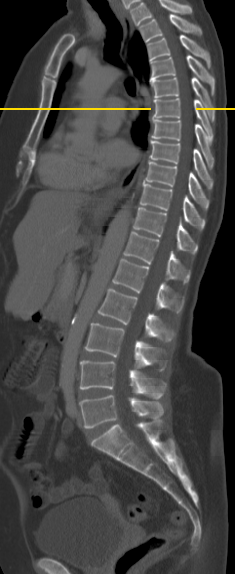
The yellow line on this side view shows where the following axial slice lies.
The line crosses the T6 vertebral body.
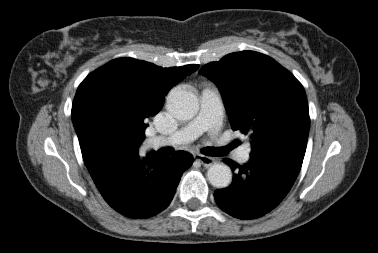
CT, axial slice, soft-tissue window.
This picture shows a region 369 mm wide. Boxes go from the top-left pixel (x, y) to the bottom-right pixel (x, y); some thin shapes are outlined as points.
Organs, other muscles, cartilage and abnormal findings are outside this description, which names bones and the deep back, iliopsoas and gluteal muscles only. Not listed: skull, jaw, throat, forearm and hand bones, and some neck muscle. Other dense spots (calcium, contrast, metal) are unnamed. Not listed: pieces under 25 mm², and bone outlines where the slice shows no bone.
On this slice:
- Part of T5: (192, 223) to (197, 231)
- T6 vertebra: (180, 172) to (207, 202) and (171, 207) to (224, 222)
- Left 3rd rib: (242, 44) to (265, 52)
- Left 4th rib: (294, 70) to (307, 86)
- Left 5th rib: (309, 102) to (314, 118)
- Left 6th rib: (300, 139) to (311, 180)
- Right 3rd rib: (118, 52) to (133, 57)
- Right 4th rib: (74, 70) to (88, 86)
- Right 5th rib: (65, 98) to (70, 114)
- Right 6th rib: (74, 136) to (80, 163)
- Sternum: (171, 51) to (203, 65)
- Left scapula: (301, 141) to (339, 196)
- Right scapula: outline (48, 138) (53, 142) (58, 154) (67, 164) (70, 179) (81, 187) (84, 193) (70, 182) (63, 162) (56, 156) (46, 153) (44, 143)
- Left deep back muscles: (200, 219) to (228, 232)
- Right deep back muscles: (160, 218) to (188, 232)